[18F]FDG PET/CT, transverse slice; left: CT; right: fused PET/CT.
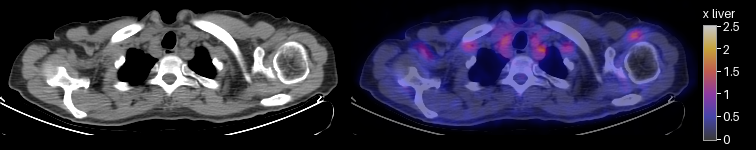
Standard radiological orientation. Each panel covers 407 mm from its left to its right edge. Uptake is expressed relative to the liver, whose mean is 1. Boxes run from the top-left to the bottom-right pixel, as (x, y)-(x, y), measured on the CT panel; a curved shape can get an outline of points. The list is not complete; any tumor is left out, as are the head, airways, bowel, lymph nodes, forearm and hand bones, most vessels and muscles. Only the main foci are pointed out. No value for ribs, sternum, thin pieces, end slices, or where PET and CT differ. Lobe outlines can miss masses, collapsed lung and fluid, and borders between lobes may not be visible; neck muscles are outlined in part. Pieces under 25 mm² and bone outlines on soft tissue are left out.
Level of the thoracic inlet.
Upper lobe of the left lung: (190, 48)-(214, 77). Upper lobe of the right lung (119, 48)-(155, 83): about 0.3 x liver. Left paraspinal muscles, (173, 87)-(196, 105), about 0.3 x liver. The right paraspinal muscles are at (140, 87)-(165, 105), about 0.3 x liver. The left clavicle is at outline (200, 22) (211, 23) (225, 31) (237, 47) (237, 56) (224, 41) (202, 28) (198, 24) and (245, 73)-(253, 81). The right clavicle is at (112, 25)-(139, 43). Left humerus, (273, 43)-(308, 83), about 0.1 x liver. Right humerus: (46, 65)-(58, 76). The left scapula is at (251, 51)-(277, 78) and (263, 94)-(290, 104). Right scapula outline (58, 67) (62, 67) (73, 78) (88, 81) (86, 87) (80, 86) (71, 94) (73, 105) (84, 115) (75, 116) (64, 103) (64, 90) (46, 81) (48, 74): about 0.3 x liver. Vertebra at outline (176, 56) (180, 59) (181, 75) (194, 80) (196, 87) (179, 84) (168, 93) (159, 84) (148, 83) (158, 74) (164, 58). The right ribs are at (115, 57)-(124, 68) and (115, 82)-(129, 90). The left ribs are at (212, 58)-(222, 69) and (186, 71)-(217, 87).